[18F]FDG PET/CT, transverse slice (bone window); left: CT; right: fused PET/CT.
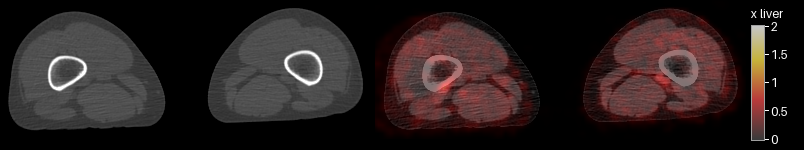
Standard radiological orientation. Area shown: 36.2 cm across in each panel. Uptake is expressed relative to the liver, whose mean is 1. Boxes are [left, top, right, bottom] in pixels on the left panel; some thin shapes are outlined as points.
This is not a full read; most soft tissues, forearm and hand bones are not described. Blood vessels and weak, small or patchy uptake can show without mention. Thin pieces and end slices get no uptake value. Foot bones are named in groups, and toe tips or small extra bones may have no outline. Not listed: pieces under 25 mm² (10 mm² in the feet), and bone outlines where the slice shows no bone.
The slice passes through the thighs.
The left femur is at [283, 49, 323, 86], mean uptake 0.1 times the liver's. The right femur is at [47, 55, 87, 91], mean uptake 0.2 times the liver's.